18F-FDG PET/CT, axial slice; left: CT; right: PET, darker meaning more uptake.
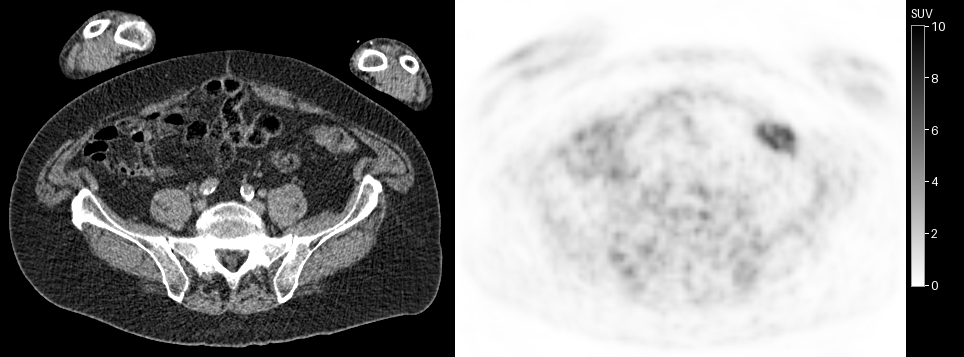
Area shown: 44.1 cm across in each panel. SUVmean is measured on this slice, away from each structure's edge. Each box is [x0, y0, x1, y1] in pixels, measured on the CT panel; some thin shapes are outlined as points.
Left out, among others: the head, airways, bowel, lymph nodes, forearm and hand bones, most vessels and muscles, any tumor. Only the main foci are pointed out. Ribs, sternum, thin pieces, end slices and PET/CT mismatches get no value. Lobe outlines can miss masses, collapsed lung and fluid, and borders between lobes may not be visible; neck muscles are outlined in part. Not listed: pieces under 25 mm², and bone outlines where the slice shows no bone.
Pelvis.
Outlined structures:
- Left iliac artery: [241, 184, 254, 198]
- Right iliac artery: [200, 179, 217, 195]
- Left iliac vein: [246, 199, 265, 214]
- Right iliac vein: [193, 199, 206, 211]
- Left deep back muscles: [237, 275, 271, 311]; SUVmean about 1.3
- Right deep back muscles: [189, 276, 225, 312]; SUVmean about 1.1
- Right gluteus maximus: [141, 286, 159, 294]
- Left gluteus medius: [303, 209, 380, 281]; SUVmean about 0.9
- Right gluteus medius: [83, 227, 159, 278]; SUVmean about 1.3
- Left iliopsoas: [267, 185, 357, 232]; SUVmean about 1.7
- Right psoas: [153, 190, 189, 224]; SUVmean about 1.8
- Right iliacus: [120, 219, 162, 234]
- Left ilium: outline 366,175 380,184 373,211 348,228 330,235 310,252 297,276 291,297 278,303 273,278 289,252 293,238 316,235 342,221 354,206; SUVmean about 2.2
- Right ilium: outline 83,187 124,229 165,238 188,278 180,303 170,297 160,267 139,244 89,221 81,223 80,228 73,223 72,201; SUVmean about 1.9
- Sacrum: [169, 232, 291, 288]; SUVmean about 2.1
- Vertebra: [197, 202, 260, 224]; SUVmean about 2.6
There is also increased uptake at [302, 125, 339, 151] (peak SUV 6.8 in this picture), outside the named organs.